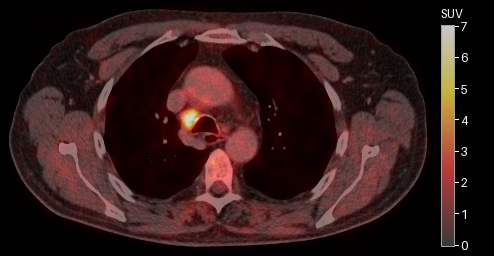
FDG PET/CT, transverse slice; fused image.
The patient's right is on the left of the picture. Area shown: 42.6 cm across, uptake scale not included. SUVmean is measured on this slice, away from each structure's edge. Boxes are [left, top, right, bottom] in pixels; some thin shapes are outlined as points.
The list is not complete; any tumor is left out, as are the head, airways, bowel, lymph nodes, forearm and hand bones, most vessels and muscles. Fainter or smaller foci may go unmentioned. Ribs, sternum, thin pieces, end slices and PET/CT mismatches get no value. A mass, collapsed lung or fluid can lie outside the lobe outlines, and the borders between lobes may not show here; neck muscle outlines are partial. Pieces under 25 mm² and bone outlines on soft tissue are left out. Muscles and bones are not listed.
Thoracic level.
Anatomy and uptake:
- Left lower lobe: outline 246,178 262,186 285,190 294,194 288,197 272,197 261,189 249,185
- Left upper lobe: [225, 47, 334, 194]; SUVmean 0.4
- Right upper lobe: [105, 42, 207, 197]; SUVmean 0.4
- Aorta: [185, 67, 233, 106] and [226, 129, 257, 162]; SUVmean 1.7
A focus of increased uptake lies in the chest, right of the midline, at [182, 109, 199, 128]; peak above SUV 7, the top of the scale.